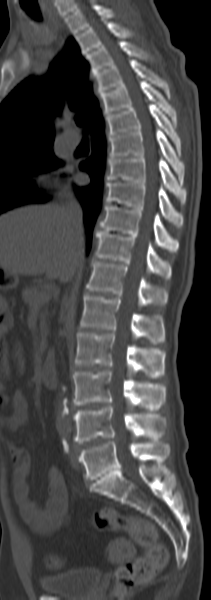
CT, side view through the middle of the spine, bone window.
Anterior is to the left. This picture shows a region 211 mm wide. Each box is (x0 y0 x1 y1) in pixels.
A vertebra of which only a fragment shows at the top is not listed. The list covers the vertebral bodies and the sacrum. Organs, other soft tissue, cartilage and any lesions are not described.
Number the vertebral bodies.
Vertebral bodies, top to bottom:
- C7: (56 0 75 13) (cut by the top edge)
- T1: (67 13 85 31)
- T2: (78 30 99 50)
- T3: (90 50 110 68)
- T4: (98 68 120 89)
- T5: (104 88 130 110)
- T6: (108 111 139 133)
- T7: (111 132 144 155)
- T8: (111 159 145 182)
- T9: (108 183 145 207)
- T10: (104 207 141 234)
- T11: (98 232 133 260)
- T12: (89 262 125 293)
- L1: (81 297 118 329)
- L2: (77 333 113 362)
- L3: (74 372 110 404)
- L4: (76 408 113 440)
- L5: (81 443 118 478)
- Sacrum and coccyx: (90 465 189 566)